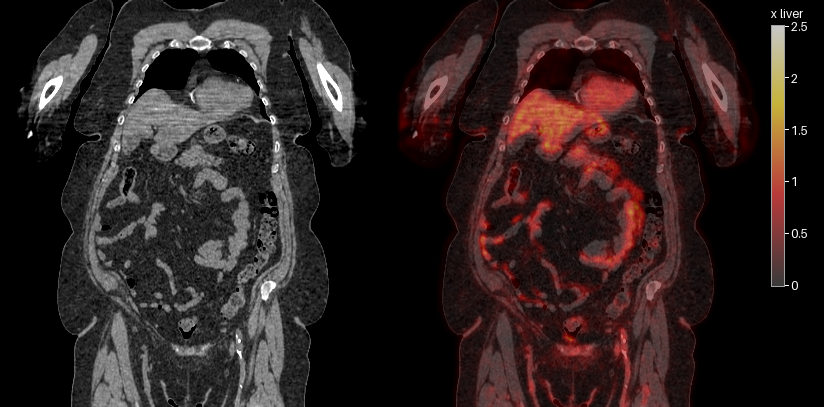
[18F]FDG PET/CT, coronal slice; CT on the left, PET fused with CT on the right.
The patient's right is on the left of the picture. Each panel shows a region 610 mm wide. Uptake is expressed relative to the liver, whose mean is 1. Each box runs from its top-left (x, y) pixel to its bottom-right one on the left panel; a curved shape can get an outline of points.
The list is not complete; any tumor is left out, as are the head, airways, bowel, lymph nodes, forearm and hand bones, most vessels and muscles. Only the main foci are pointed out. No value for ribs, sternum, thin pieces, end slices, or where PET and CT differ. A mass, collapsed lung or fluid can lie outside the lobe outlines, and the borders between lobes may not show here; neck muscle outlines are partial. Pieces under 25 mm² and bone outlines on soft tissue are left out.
The plane lies in the front part of the trunk.
Structures:
- Gallbladder: (122, 136) to (138, 154); mean uptake 0.2 times the liver's
- Liver: (122, 91) to (213, 145); mean uptake on this slice 1.0 times the whole liver's mean
- Right middle lobe: (139, 70) to (187, 97); mean uptake 0.2 times the liver's
- Left upper lobe: (208, 51) to (258, 94) and (260, 104) to (266, 119); mean uptake 0.2 times the liver's
- Right upper lobe: (149, 51) to (196, 75); mean uptake 0.2 times the liver's
- Pancreas: (176, 146) to (219, 167); mean uptake 0.6 times the liver's
- Stomach: (151, 145) to (177, 162) and (202, 126) to (225, 144); mean uptake 0.6 times the liver's
- Myocardium: (229, 85) to (253, 107); mean uptake 0.8 times the liver's
- Right ventricle: (196, 76) to (238, 116); mean uptake 0.8 times the liver's
- Left external iliac or femoral artery: (236, 329) to (242, 349)
- Left femoral vein: (232, 343) to (233, 347)
- Left iliopsoas: (249, 299) to (260, 334); mean uptake 0.2 times the liver's
- Left ilium: (261, 281) to (275, 299); mean uptake 0.3 times the liver's
- Left humerus: (317, 61) to (342, 110); mean uptake 0.3 times the liver's
- Right humerus: (39, 75) to (62, 107); mean uptake 0.3 times the liver's
- Sternum: (190, 35) to (210, 49)
- Right ribs: (170, 41) to (173, 46) and (153, 51) to (159, 58) and (143, 64) to (148, 71) and (136, 81) to (142, 87) and (129, 97) to (133, 103) and (119, 116) to (123, 123) and (114, 141) to (119, 150)
- Left ribs: (225, 41) to (231, 47) and (239, 51) to (246, 56) and (250, 63) to (255, 69) and (257, 81) to (262, 87) and (261, 98) to (266, 104) and (270, 116) to (274, 123) and (275, 142) to (278, 151)